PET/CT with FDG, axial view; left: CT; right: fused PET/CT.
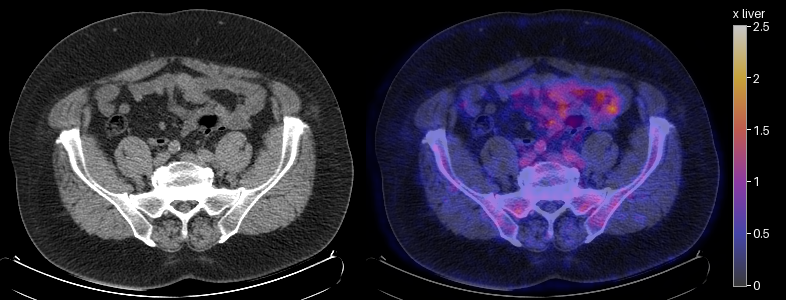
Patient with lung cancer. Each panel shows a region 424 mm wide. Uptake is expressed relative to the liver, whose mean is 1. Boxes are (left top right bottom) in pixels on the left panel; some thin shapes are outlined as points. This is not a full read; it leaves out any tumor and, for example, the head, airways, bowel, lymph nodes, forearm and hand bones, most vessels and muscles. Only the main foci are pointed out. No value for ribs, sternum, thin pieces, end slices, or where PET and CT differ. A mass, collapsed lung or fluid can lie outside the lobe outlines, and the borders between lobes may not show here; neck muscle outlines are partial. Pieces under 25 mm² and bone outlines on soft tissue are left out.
Pelvis.
Structures:
Left iliac artery: (197 149 214 161)
Right iliac artery: (168 141 179 153)
Left iliac vein: (181 152 205 165)
Right iliac vein: (153 153 167 165)
Left deep back muscles: (190 218 216 247); mean uptake 0.5 times the liver's
Right deep back muscles: (154 218 180 248); mean uptake 0.4 times the liver's
Left gluteus medius: (243 141 313 234); mean uptake 0.3 times the liver's
Right gluteus medius: (56 170 128 237); mean uptake 0.3 times the liver's
Left iliacus: (243 121 284 186); mean uptake 0.3 times the liver's
Left psoas: (214 133 250 173); mean uptake 0.3 times the liver's
Right iliopsoas: (82 138 150 191); mean uptake 0.3 times the liver's
Left ilium: outline 286,117 298,119 306,126 298,137 291,165 251,206 236,231 220,242 222,233 218,223 240,198 241,189 259,187 277,170 282,159; mean uptake 0.7 times the liver's
Right ilium: outline 72,129 78,131 81,152 89,175 107,191 126,194 130,203 151,226 149,238 154,244 152,246 136,237 117,208 90,187 73,169 65,147 56,142 64,131; mean uptake 0.7 times the liver's
Sacrum: (130 182 240 231); mean uptake 0.7 times the liver's
Vertebra: (158 162 206 181); mean uptake 0.7 times the liver's